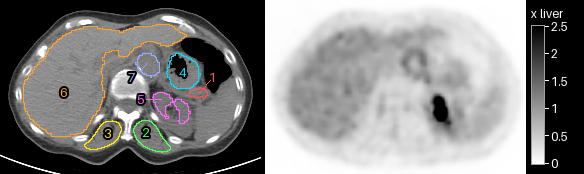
18F-FDG PET/CT, axial view; CT on the left, PET in inverted gray scale on the right.
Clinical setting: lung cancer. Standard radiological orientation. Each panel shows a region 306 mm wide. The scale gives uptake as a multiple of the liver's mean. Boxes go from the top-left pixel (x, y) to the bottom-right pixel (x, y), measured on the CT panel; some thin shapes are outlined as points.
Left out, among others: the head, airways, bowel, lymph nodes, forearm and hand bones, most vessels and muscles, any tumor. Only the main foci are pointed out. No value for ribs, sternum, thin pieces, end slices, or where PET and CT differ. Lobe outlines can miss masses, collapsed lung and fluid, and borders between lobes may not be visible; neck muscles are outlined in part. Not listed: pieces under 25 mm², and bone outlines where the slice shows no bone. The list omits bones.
Abdomen.
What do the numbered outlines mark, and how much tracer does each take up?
1: portal and splenic vein
2: left deep back muscles, mean uptake 0.4 times the liver's
3: right deep back muscles, mean uptake 0.4 times the liver's
4: stomach, mean uptake 0.8 times the liver's; in or next to it: peak uptake 2.2 times the liver's mean
5: left kidney
6: liver, mean uptake on this slice 1.0 times the whole liver's mean
7: aorta, mean uptake 0.9 times the liver's
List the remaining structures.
Spleen: (194, 80) to (236, 139); mean uptake 0.7 times the liver's
Inferior vena cava: (102, 60) to (113, 74)
Increased uptake in or close to the left kidney lies at (168, 96) to (184, 123); peak over 2.5 x liver, where the scale ends.